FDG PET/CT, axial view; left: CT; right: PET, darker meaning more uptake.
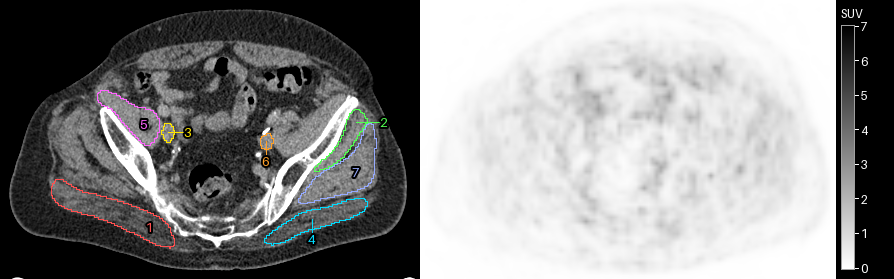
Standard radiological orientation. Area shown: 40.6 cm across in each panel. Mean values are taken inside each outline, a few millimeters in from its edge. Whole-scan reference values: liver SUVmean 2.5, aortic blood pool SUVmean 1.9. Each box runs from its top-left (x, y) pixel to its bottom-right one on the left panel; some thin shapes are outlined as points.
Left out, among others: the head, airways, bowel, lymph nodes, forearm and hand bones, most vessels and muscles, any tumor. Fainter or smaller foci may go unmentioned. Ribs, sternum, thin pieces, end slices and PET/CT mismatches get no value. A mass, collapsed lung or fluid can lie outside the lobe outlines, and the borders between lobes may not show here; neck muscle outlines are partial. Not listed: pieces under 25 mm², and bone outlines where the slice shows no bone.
Pelvic level.
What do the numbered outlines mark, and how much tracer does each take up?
1: right gluteus maximus, SUVmean about 0.5
2: left gluteus minimus, SUVmean about 1.1
3: right iliac vein
4: left gluteus maximus, SUVmean about 0.6
5: right iliopsoas, SUVmean about 0.9
6: left iliac vein
7: left gluteus medius, SUVmean about 0.9
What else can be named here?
Left iliac artery: (268, 110) to (279, 122)
Right iliac artery: (157, 104) to (168, 115)
Right gluteus medius: outline (66, 119) (73, 121) (77, 142) (88, 160) (109, 183) (122, 184) (128, 192) (115, 191) (108, 186) (84, 188) (69, 182) (61, 174) (52, 129); SUVmean about 0.7
Right gluteus minimus: outline (81, 110) (88, 110) (93, 115) (100, 138) (125, 174) (101, 165) (84, 145) (78, 123); SUVmean about 0.6
Left iliopsoas: (272, 95) to (344, 154); SUVmean about 0.8
Left ilium: outline (349, 95) (357, 99) (357, 105) (348, 113) (333, 149) (307, 173) (287, 208) (269, 223) (269, 199) (281, 167) (314, 142); SUVmean about 0.9
Right ilium: outline (103, 107) (114, 113) (126, 131) (150, 155) (159, 187) (157, 192) (165, 203) (163, 211) (158, 211) (151, 193) (135, 180) (112, 151) (101, 125) (100, 110); SUVmean about 0.8
Sacrum: outline (268, 186) (271, 189) (267, 199) (267, 222) (253, 234) (234, 235) (221, 240) (217, 246) (197, 234) (180, 234) (166, 217) (166, 209) (171, 203) (189, 218) (234, 218) (237, 223) (247, 220) (268, 192); SUVmean about 0.8